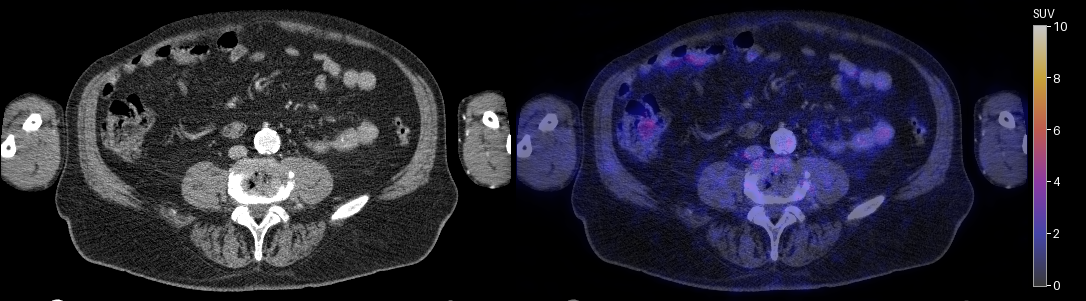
18F-FDG PET/CT, axial view; left: CT; right: fused PET/CT.
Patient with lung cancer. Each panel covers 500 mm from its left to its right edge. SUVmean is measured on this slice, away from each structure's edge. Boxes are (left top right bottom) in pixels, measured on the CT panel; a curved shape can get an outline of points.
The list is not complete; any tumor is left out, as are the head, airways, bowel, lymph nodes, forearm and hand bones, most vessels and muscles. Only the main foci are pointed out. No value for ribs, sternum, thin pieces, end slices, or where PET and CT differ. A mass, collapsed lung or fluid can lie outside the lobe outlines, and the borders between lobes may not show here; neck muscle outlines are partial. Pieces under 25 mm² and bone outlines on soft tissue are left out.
Lower abdomen, at the iliac crests.
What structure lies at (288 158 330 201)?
Left psoas, SUVmean about 1.5.
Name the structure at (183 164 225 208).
Right psoas, SUVmean about 1.4.
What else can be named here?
Left deep back muscles: (268 224 323 265); SUVmean about 0.8
Vertebrae (parts of two levels): outline 232,172 242,175 240,188 246,195 273,198 281,187 286,188 288,182 291,182 291,189 287,197 279,200 243,203 229,192 229,176 and (232 207 247 220) and (271 207 288 220) and outline 243,213 248,213 258,225 268,213 274,213 279,218 263,233 259,260 255,258 254,235 248,226 238,221 238,216; SUVmean about 1.3
Left ilium: (332 196 367 218)
Right deep back muscles: (191 224 251 265); SUVmean about 0.8
Aorta: (254 129 279 152); SUVmean about 2.1
Inferior vena cava: (228 145 247 157)